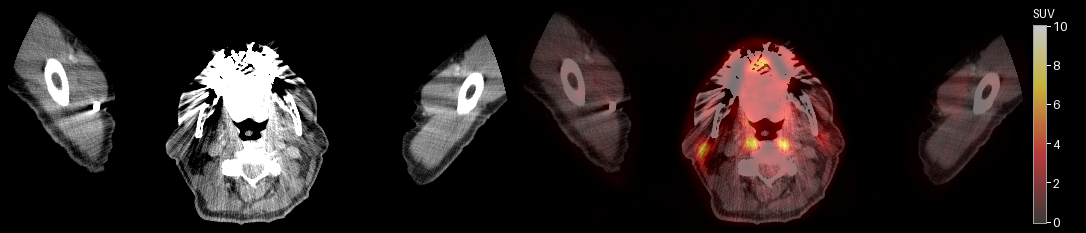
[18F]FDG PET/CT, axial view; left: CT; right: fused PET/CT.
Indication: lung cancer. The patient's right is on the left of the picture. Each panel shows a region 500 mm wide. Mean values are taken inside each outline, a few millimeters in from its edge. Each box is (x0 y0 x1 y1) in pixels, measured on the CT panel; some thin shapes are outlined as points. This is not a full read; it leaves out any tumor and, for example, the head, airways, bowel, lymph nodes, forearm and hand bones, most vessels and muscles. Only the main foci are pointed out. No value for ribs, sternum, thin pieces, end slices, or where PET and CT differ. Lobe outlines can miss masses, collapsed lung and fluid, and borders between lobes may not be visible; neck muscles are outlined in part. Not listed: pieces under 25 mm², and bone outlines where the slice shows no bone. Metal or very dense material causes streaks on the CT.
Level of the upper cervical spine.
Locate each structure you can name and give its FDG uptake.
Outlined structures:
Left humerus: (457 72 482 113); SUVmean about 0.6
Right humerus: (45 58 68 105); SUVmean about 0.8
Cervical vertebrae (parts of two levels): (248 142 259 146) and (221 148 279 186)
Focal uptake at the level of the upper neck, left of the midline, next to the spine, at (257 103 278 152): peak SUV 8.0 in this picture. Focal uptake at the level of the upper neck, right of the midline, next to the spine, at (221 102 245 152): peak SUV 7.1 in this picture. Focal uptake at the level of the upper neck, far right of the midline, at (180 139 197 166): peak SUV 6.8 in this picture. There is a focus of increased uptake at the level of the upper neck, over 4 cm in front of the spine, near the midline (peak SUV 6.4 in this picture), at (229 55 273 92). There is a focus of increased uptake at the level of the upper neck, far left of the midline (peak SUV 3.6 in this picture), at (301 132 310 145). There is a focus of increased uptake at the level of the upper neck, over 4 cm in front of the spine (peak SUV 3.4 in this picture), at (267 52 282 64).